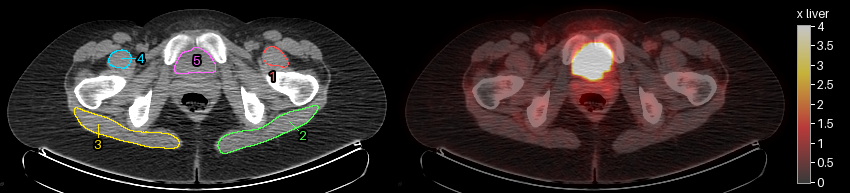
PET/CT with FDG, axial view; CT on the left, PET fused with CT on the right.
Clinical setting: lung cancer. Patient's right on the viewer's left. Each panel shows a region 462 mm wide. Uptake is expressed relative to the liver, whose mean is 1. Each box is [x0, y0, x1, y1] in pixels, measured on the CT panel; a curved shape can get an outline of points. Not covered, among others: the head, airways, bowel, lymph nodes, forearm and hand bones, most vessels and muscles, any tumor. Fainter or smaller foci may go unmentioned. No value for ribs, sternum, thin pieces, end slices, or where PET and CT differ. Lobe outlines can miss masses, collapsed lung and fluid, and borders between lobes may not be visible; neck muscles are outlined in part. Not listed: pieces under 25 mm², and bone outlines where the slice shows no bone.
Pelvis.
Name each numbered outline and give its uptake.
1: left iliopsoas, mean uptake 0.3 times the liver's
2: left gluteus maximus, mean uptake 0.3 times the liver's
3: right gluteus maximus, mean uptake 0.3 times the liver's
4: right iliopsoas, mean uptake 0.4 times the liver's
5: urinary bladder, peak above 4 times the liver's mean, the top of the scale
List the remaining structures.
Left femoral artery: [253, 43, 257, 47]
Right femoral artery: [137, 44, 141, 49]
Left femoral vein: [245, 43, 250, 48]
Left ischium: [241, 88, 263, 123]; mean uptake 0.6 times the liver's
Left pubic bone: [197, 33, 225, 62]
Right ischium: [129, 91, 151, 126]; mean uptake 0.7 times the liver's
Right pubic bone: [164, 35, 188, 64]
Left femur: [266, 71, 317, 104]; mean uptake 0.4 times the liver's
Right femur: [75, 74, 125, 108]; mean uptake 0.3 times the liver's